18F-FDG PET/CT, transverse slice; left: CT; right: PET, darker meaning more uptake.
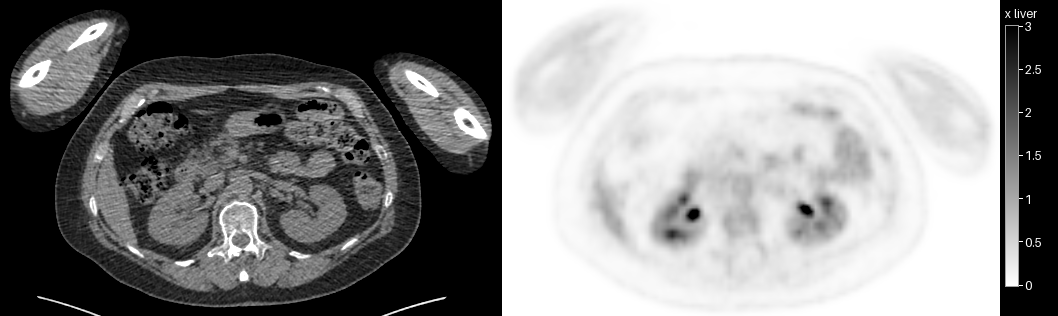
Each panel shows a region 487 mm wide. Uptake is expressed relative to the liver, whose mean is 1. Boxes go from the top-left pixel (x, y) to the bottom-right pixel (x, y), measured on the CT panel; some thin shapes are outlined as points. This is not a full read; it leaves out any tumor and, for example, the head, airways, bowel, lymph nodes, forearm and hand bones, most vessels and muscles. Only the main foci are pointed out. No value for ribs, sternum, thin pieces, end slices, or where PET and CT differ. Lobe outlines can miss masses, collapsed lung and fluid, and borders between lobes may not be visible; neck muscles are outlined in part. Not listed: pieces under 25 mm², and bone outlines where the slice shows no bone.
Abdominal level.
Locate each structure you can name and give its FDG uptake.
Structures:
- Left kidney: (279, 185) to (347, 243); about 1.1 x liver
- Right kidney: (149, 185) to (207, 246); about 1.3 x liver
- Liver: (95, 147) to (137, 246) and (192, 108) to (214, 114)
- Pancreas: (195, 151) to (234, 175) and (225, 141) to (237, 150); about 0.5 x liver
- Stomach with its contents: (225, 105) to (286, 141); about 0.2 x liver
- Aorta: (230, 174) to (254, 197); about 0.9 x liver
- IVC: (204, 174) to (220, 190)
- Left paraspinal muscles: (250, 251) to (323, 284); about 0.3 x liver
- Right paraspinal muscles: (167, 259) to (237, 287); about 0.3 x liver
- Vertebrae (parts of two levels): (209, 202) to (268, 262) and (240, 271) to (246, 279); about 0.8 x liver
- Right ribs: (90, 197) to (96, 215) and (127, 246) to (143, 256) and (175, 260) to (193, 265)
- Left ribs: (377, 146) to (386, 158) and (386, 192) to (391, 207) and (341, 239) to (356, 248) and (289, 251) to (308, 258)
On PET there is increased uptake at (297, 204) to (310, 215) and (321, 201) to (327, 205), in or next to the left kidney (brightest of these: peak above the display maximum of 3 x liver). Increased uptake in or close to the right kidney lies at (165, 230) to (176, 238), (178, 196) to (184, 202) and (184, 208) to (197, 220); brightest of these: peak above the display maximum of 3 x liver.